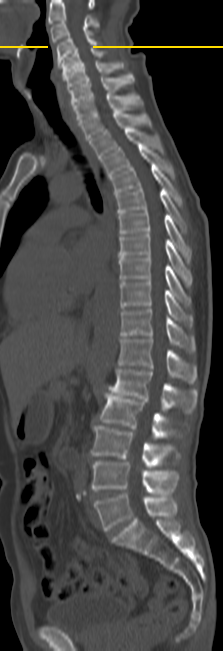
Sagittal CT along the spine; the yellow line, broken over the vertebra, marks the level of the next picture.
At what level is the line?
The line runs through the body of C4.
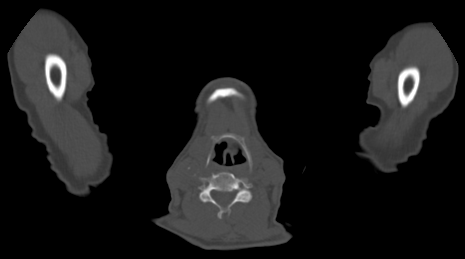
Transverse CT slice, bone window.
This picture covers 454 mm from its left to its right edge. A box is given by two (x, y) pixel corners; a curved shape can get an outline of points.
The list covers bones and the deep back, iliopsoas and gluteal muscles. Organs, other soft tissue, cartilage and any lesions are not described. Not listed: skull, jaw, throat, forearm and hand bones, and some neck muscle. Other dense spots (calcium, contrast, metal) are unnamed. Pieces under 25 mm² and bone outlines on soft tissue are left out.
C4 vertebra: (198, 172)-(251, 217). Left humerus: (397, 64)-(419, 107). Right humerus at (45, 52)-(66, 102).